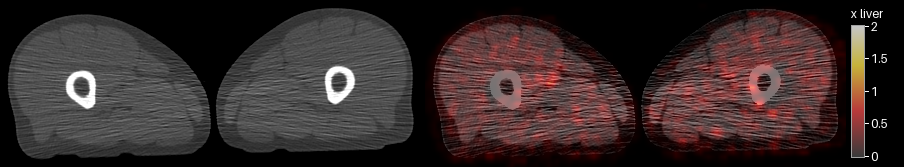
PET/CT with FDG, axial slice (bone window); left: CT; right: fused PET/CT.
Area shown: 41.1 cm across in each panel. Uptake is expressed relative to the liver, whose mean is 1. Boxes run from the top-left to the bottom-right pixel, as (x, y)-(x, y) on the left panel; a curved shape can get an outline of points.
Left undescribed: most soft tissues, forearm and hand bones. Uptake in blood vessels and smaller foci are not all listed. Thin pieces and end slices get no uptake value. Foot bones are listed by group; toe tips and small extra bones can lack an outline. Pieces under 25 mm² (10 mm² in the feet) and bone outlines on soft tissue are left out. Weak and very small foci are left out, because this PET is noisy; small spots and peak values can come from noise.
Thigh level.
| Structure | Location | Uptake |
|---|---|---|
| left femur | (324, 65)-(355, 104) | mean uptake 0.2 times the liver's |
| right femur | (65, 69)-(96, 109) | mean uptake 0.1 times the liver's |